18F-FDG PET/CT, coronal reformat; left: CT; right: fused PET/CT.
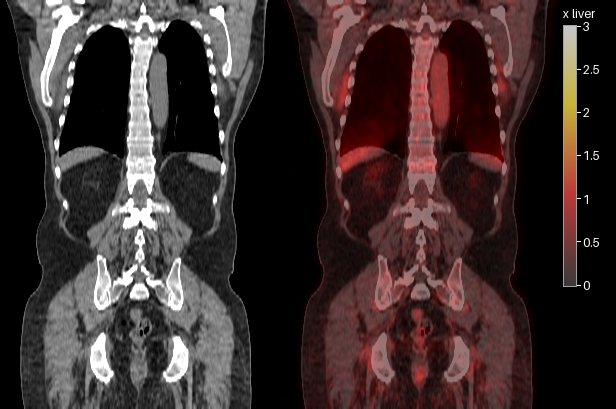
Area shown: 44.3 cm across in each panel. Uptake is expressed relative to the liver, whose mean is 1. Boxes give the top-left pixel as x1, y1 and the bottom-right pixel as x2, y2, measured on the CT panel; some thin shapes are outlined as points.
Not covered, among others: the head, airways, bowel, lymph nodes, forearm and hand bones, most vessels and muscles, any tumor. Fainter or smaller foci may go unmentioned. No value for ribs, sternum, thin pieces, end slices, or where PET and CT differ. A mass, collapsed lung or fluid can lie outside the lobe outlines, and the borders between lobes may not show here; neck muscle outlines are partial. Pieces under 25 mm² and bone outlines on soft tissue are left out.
The plane lies in the back part of the trunk.
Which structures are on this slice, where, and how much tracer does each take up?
On this slice:
- Liver: x1=60 y1=147 x2=103 y2=171; mean uptake on this slice 1.0 times the whole liver's mean
- Lower lobe of the left lung: x1=159 y1=41 x2=220 y2=158; about 0.3 x liver
- Lower lobe of the right lung: x1=60 y1=53 x2=129 y2=155; about 0.3 x liver
- Upper lobe of the left lung: x1=161 y1=22 x2=206 y2=74; about 0.2 x liver
- Upper lobe of the right lung: x1=77 y1=25 x2=128 y2=74; about 0.2 x liver
- Spleen: x1=188 y1=153 x2=220 y2=171; about 0.5 x liver
- Aorta: x1=149 y1=53 x2=168 y2=127; about 0.8 x liver
- Left paraspinal muscles: x1=147 y1=219 x2=179 y2=271 and x1=147 y1=0 x2=163 y2=18; about 0.3 x liver
- Right paraspinal muscles: x1=100 y1=225 x2=132 y2=271 and x1=122 y1=0 x2=138 y2=21; about 0.3 x liver
- Left gluteus maximus: x1=199 y1=284 x2=232 y2=408; about 0.3 x liver
- Right gluteus maximus: x1=44 y1=284 x2=79 y2=408; about 0.3 x liver
- Left gluteus medius: x1=181 y1=265 x2=197 y2=311; about 0.3 x liver
- Right gluteus medius: x1=75 y1=259 x2=96 y2=311; about 0.3 x liver
- Left psoas muscle: x1=157 y1=190 x2=159 y2=196
- Left ischium: x1=163 y1=337 x2=187 y2=383; about 0.3 x liver
- Left iliac bone: x1=166 y1=259 x2=182 y2=308; about 0.5 x liver
- Right ischium: x1=90 y1=331 x2=113 y2=383; about 0.4 x liver
- Right iliac bone: x1=94 y1=256 x2=110 y2=308; about 0.5 x liver
- Sacrum: x1=108 y1=275 x2=131 y2=302 and x1=147 y1=278 x2=169 y2=305 and x1=130 y1=284 x2=148 y2=299; about 0.4 x liver
- Right clavicle: x1=73 y1=0 x2=84 y2=2
- Right humerus: x1=46 y1=0 x2=61 y2=5
- Left scapula: outline 218,3 223,6 223,21 228,34 231,56 231,68 226,77 223,71 228,61 226,31 222,22 218,21 214,15 210,15 210,9 214,9; about 0.2 x liver
- Right scapula: outline 62,3 68,3 69,8 71,9 71,11 73,12 73,15 74,16 79,16 80,15 80,12 80,15 79,16 78,21 75,21 74,22 74,24 70,24 69,25 69,27 67,27 66,28 66,30 64,30 63,31 63,33 61,37 61,40 60,41 60,43 59,44 58,49 56,53 56,55 55,56 55,58 53,62 53,65 52,66 52,68 51,69 50,74 48,78 48,80 47,81 47,93 48,94 48,96 50,97 51,102 50,103 50,105 45,105 45,103 43,102 43,97 42,96 42,91 41,90 41,81 40,80 40,78 41,77 41,75 43,71 44,66 45,65 45,59 47,55 48,50 50,49 50,47 51,46 51,37 52,36 53,31 54,30 54,28 56,28 58,24 57,19 56,18 53,18 53,12 55,11 55,9 57,9 58,8 58,6 61,6 62,5; about 0.3 x liver
- Vertebrae (parts of 17 levels): x1=141 y1=3 x2=145 y2=11 and x1=138 y1=16 x2=151 y2=24 and x1=123 y1=19 x2=140 y2=30 and x1=149 y1=22 x2=161 y2=30 and x1=134 y1=37 x2=151 y2=55 and x1=132 y1=53 x2=149 y2=68 and x1=130 y1=66 x2=146 y2=80 and x1=130 y1=81 x2=146 y2=93 and x1=130 y1=94 x2=147 y2=108 and x1=129 y1=109 x2=149 y2=124 and x1=128 y1=125 x2=152 y2=143 and x1=128 y1=144 x2=154 y2=158 and x1=126 y1=159 x2=155 y2=177 and x1=128 y1=178 x2=135 y2=193 and x1=144 y1=178 x2=152 y2=193 and x1=112 y1=200 x2=168 y2=227 and x1=123 y1=219 x2=127 y2=227 and x1=154 y1=222 x2=157 y2=230 and x1=135 y1=231 x2=144 y2=246 and x1=135 y1=247 x2=143 y2=261 and x1=126 y1=265 x2=136 y2=274 and x1=141 y1=265 x2=148 y2=274; about 0.6 x liver
- Right ribs: x1=111 y1=22 x2=123 y2=27 and x1=86 y1=25 x2=99 y2=33 and x1=130 y1=37 x2=133 y2=43 and x1=75 y1=44 x2=81 y2=52 and x1=69 y1=62 x2=73 y2=71 and x1=67 y1=78 x2=72 y2=86 and x1=64 y1=97 x2=69 y2=105 and x1=59 y1=116 x2=63 y2=127 and x1=54 y1=140 x2=58 y2=149 and x1=56 y1=165 x2=59 y2=177 and x1=64 y1=200 x2=66 y2=208
- Left ribs: x1=161 y1=22 x2=169 y2=30 and x1=191 y1=22 x2=201 y2=27 and x1=204 y1=34 x2=209 y2=43 and x1=153 y1=37 x2=157 y2=46 and x1=207 y1=50 x2=212 y2=58 and x1=210 y1=66 x2=214 y2=74 and x1=212 y1=84 x2=216 y2=96 and x1=215 y1=106 x2=219 y2=118 and x1=219 y1=131 x2=223 y2=143 and x1=221 y1=162 x2=225 y2=174 and x1=213 y1=194 x2=216 y2=202